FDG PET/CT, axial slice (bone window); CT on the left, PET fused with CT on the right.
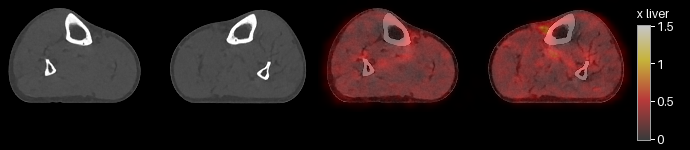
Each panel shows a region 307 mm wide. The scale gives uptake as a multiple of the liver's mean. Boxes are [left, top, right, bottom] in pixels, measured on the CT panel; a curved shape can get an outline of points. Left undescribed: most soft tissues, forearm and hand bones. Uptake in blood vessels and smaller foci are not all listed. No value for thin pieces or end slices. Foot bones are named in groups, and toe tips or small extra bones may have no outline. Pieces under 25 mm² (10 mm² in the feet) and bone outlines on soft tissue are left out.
The slice passes through the lower legs.
| Structure | Location | Uptake |
|---|---|---|
| left fibula | [258, 61, 271, 79] | - |
| right fibula | [45, 58, 56, 75] | - |
| left tibia | [227, 13, 257, 45] | mean uptake 0.2 times the liver's |
| right tibia | [65, 12, 91, 45] | mean uptake 0.2 times the liver's |